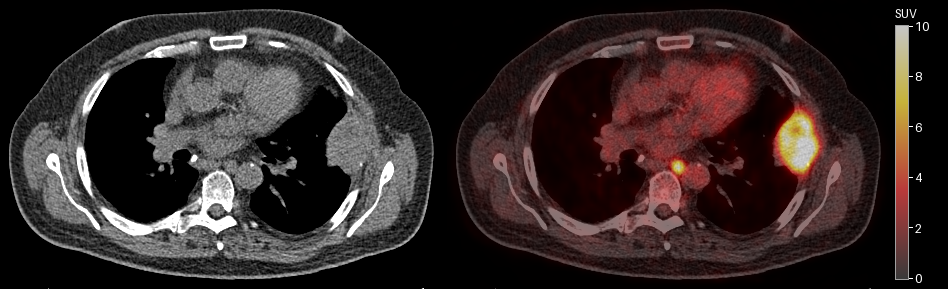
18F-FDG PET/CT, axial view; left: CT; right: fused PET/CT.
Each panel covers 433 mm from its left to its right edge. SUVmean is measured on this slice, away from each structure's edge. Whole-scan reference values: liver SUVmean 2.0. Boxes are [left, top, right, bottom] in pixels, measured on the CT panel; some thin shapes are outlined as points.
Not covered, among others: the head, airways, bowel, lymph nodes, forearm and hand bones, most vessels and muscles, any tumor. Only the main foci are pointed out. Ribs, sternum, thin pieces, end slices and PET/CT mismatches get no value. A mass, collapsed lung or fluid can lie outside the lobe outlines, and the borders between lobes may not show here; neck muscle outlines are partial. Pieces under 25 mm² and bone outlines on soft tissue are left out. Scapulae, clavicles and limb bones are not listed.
Thoracic level.
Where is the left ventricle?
At [260, 83, 280, 106].
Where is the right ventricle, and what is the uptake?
At [208, 57, 256, 90]; SUVmean 1.8, similar to the liver.
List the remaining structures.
Sternum: [209, 34, 246, 49]
Right middle lobe: [140, 127, 153, 147]
Left lower lobe: [251, 160, 348, 233] and [268, 156, 274, 161]; SUVmean 0.6, well below the liver
Right upper lobe: [86, 59, 174, 158]; SUVmean 0.5, well below the liver
Myocardium: [235, 67, 300, 130]; SUVmean 2.2, similar to the liver
Left upper lobe: [258, 90, 345, 169]; SUVmean 0.6, well below the liver
Right ribs: [144, 47, 162, 56] and outline 104,74 108,75 103,86 94,99 90,110 83,115 84,102 87,96 and [77, 148, 93, 196] and [191, 202, 196, 211] and outline 103,210 151,228 177,212 180,217 175,229 160,227 146,233 129,233 112,223
Vertebrae (parts of two levels): [176, 172, 235, 232] and [216, 242, 221, 249]; SUVmean 1.9
Right atrium: [172, 85, 179, 98]
Aorta: [183, 83, 217, 112] and [235, 162, 263, 189]; SUVmean 2.0, similar to the liver
Left ribs: [328, 65, 353, 96] and outline 354,191 356,191 356,195 350,209 344,218 331,229 332,217 340,209 349,194
Left atrium: [201, 122, 231, 149]
Right lower lobe: [87, 145, 197, 221]; SUVmean 0.6, well below the liver
Right deep back muscles: [171, 227, 211, 250]; SUVmean 0.7
Pulmonary artery: [158, 130, 188, 155]; SUVmean 1.8, similar to the liver
Left deep back muscles: [223, 230, 262, 253]; SUVmean 0.6
An area of increased uptake lies in the chest, left of the midline, next to the left upper lobe and the left lower lobe, covering [328, 106, 374, 177]; peak above SUV 10, the top of the scale. Focal uptake in the chest, near the midline, next to the aorta and the spine, at [221, 156, 238, 179]: peak above SUV 10, the top of the scale.